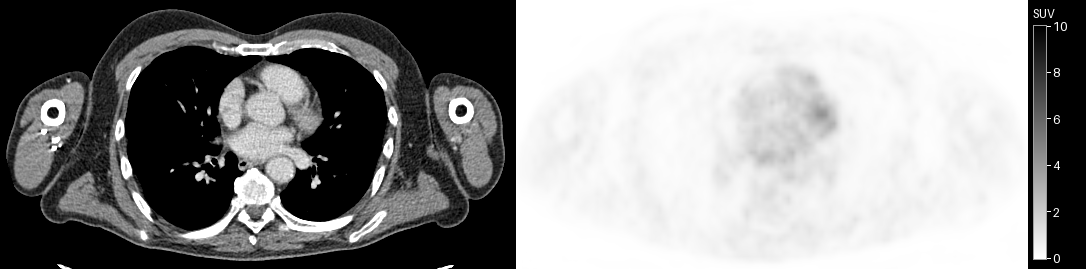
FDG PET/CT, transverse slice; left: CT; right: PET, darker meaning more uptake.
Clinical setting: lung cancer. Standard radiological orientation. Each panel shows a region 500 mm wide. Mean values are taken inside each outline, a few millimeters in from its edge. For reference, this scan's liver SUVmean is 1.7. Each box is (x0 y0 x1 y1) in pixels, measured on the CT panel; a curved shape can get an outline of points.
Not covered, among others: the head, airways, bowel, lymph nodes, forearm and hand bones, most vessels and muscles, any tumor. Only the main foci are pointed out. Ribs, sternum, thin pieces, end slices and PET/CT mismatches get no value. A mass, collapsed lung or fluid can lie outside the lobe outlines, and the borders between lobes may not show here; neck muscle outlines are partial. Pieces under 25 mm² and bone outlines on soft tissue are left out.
Thoracic level.
On this slice:
Left lower lobe: (280 143 379 221); SUVmean 0.4, well below the liver
Right lower lobe: (127 117 242 228); SUVmean 0.3, well below the liver
Right middle lobe: (126 48 233 150); SUVmean 0.3, well below the liver
Left upper lobe: (268 49 385 153); SUVmean 0.2, well below the liver
Right upper lobe: outline 191,48 210,49 220,56 235,59 246,56 257,56 259,59 234,76
Myocardium: (291 102 320 130); peak SUV 4.2 in this picture
Left atrium: (232 123 291 158); SUVmean 1.7, similar to the liver
Right atrium: (217 80 242 124); SUVmean 1.4, below the liver
Right ventricle: (258 65 307 102); SUVmean 1.6, similar to the liver
Aorta: (244 92 283 124) and (266 157 294 182); SUVmean 1.3, below the liver
Left deep back muscles: (260 226 303 247); SUVmean 0.7
Right deep back muscles: (218 226 248 247); SUVmean 0.6
Left humerus: (449 98 473 123); SUVmean 0.2
Right humerus: (41 99 65 126); SUVmean 0.4
Left scapula: outline 381,211 385,211 386,214 374,228 353,241 350,239 353,233 360,230
Right scapula: (139 230 147 239)
Sternum: (237 44 272 55)
Vertebrae (parts of three levels): (248 169 267 181) and (243 177 248 184) and (235 179 273 207) and (263 209 273 218) and (240 211 248 218) and (238 217 273 232) and (249 236 256 242)
Right ribs: (126 68 139 90) and (115 120 123 139) and (121 157 131 178) and (134 194 153 221) and outline 234,200 238,210 219,231 202,237 186,235 219,223 231,211
Left ribs: (332 45 348 55) and (374 71 385 90) and (389 108 396 125) and (383 139 391 158) and (371 168 384 196) and outline 276,197 287,213 301,220 329,222 345,217 350,219 329,230 298,230 290,227 274,211